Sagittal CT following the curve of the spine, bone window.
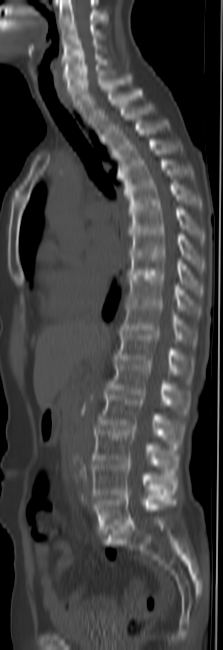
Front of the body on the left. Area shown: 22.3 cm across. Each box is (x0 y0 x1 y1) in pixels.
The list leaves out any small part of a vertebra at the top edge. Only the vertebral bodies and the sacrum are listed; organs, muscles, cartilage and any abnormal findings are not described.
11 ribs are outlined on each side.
Numbering runs down from C1 and counts 12 vertebrae as thoracic, with or without ribs. That leaves five lumbar vertebrae above the sacrum. Other ways of numbering can give other names.
Vertebral levels from the top down:
C2: (59 0 74 29) (cut by the top edge)
C3: (61 25 76 41)
C4: (65 40 81 55)
C5: (65 55 85 74)
C6: (67 70 86 89)
C7: (72 85 88 104)
T1: (81 104 98 119)
T2: (94 118 112 135)
T3: (107 133 126 151)
T4: (120 149 140 169)
T5: (124 165 150 189)
T6: (129 185 159 209)
T7: (133 210 162 229)
T8: (134 230 164 254)
T9: (131 260 161 274)
T10: (129 278 161 304)
T11: (124 305 159 329)
T12: (117 335 156 359)
L1: (109 365 149 394)
L2: (100 395 140 425)
L3: (95 430 132 459)
L4: (94 465 128 494)
L5: (96 500 128 529)
Sacrum and coccyx: (104 515 201 639)